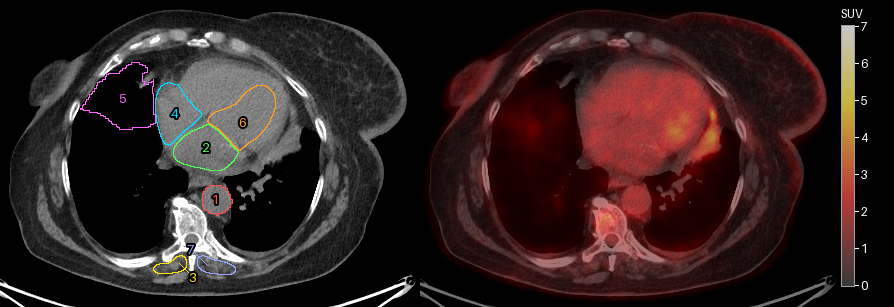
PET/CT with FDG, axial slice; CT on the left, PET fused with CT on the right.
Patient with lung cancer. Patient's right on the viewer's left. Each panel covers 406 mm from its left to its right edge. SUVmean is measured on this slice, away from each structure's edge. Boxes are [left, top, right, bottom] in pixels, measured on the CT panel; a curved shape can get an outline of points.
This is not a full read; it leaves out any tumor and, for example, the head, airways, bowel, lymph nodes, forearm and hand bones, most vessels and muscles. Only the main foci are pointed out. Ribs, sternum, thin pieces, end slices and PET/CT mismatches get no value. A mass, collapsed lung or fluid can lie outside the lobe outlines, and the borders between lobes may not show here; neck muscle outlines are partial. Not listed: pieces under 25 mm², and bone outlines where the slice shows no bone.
The slice passes through the chest.
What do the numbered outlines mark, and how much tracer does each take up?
1: aorta, mean SUV 2.1
2: left atrium, mean SUV 2.0
3: right paraspinal muscles, mean SUV 1.0
4: right atrium, mean SUV 1.7
5: middle lobe of the right lung, mean SUV 0.7
6: left ventricle, mean SUV 2.4
7: left paraspinal muscles, mean SUV 0.8
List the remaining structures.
Lower lobe of the left lung: [225, 133, 318, 250]; mean SUV 0.7
Lower lobe of the right lung: [68, 110, 187, 252]; mean SUV 0.7
Upper lobe of the left lung: [300, 130, 312, 138]
Heart muscle: outline 259,75 267,76 281,86 286,106 273,138 260,150 242,155 240,151 270,123 276,108 274,92 265,84 256,84 229,106 215,110 207,117 205,112 235,85; mean SUV 2.3
Right ventricle: [179, 61, 261, 112]; mean SUV 1.8
Sternum: [191, 39, 207, 46]
Vertebrae (parts of two levels): [163, 202, 213, 261] and [189, 254, 195, 268]; mean SUV 2.3
Right ribs: [99, 59, 119, 77] and [70, 102, 78, 122] and [62, 161, 69, 196] and [114, 255, 156, 266]
Left ribs: [289, 79, 307, 98] and [316, 120, 325, 141] and [307, 180, 321, 219] and outline 209,231 224,249 243,260 230,260 219,256 208,240 207,234